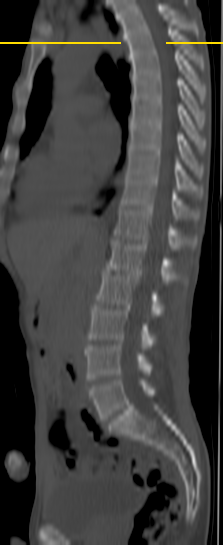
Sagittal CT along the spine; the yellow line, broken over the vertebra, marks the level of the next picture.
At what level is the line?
Level: T5.
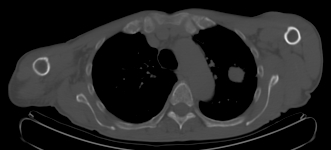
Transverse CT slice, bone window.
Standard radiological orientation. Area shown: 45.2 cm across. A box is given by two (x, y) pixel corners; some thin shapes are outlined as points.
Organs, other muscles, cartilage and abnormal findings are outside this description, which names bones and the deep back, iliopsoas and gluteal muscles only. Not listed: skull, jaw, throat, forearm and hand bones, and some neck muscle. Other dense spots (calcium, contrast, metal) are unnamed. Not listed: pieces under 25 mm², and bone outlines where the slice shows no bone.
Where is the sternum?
At (173, 13)-(186, 24) and (153, 15)-(163, 23).
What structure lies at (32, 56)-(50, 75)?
Right humerus.
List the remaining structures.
Left 3rd rib: (251, 48)-(257, 57)
Right deep back muscles: (158, 119)-(177, 134)
Right scapula: outline (79, 93) (83, 93) (85, 95) (95, 116) (102, 124) (113, 126) (115, 128) (112, 129) (101, 125) (96, 120) (89, 106) (86, 103) (77, 100) (76, 96)
Left 5th rib: (254, 89)-(260, 101)
Right 6th rib: outline (166, 107) (161, 118) (152, 127) (122, 128) (118, 125) (118, 122) (133, 125) (145, 123) (156, 117)
Right 3rd rib: (86, 64)-(90, 75)
T5 vertebra: (171, 82)-(192, 106) and (167, 113)-(194, 127)
Left 4th rib: (258, 67)-(262, 76)
Left 2nd rib: (235, 30)-(245, 39)
Left 1st rib: (206, 19)-(214, 25)
Right 2nd rib: (95, 39)-(103, 49)
Left deep back muscles: (184, 119)-(204, 133)
Left 6th rib: outline (196, 110) (204, 117) (214, 121) (225, 122) (236, 118) (242, 118) (242, 120) (233, 125) (208, 126) (196, 113)
Right 1st rib: (124, 23)-(134, 33)
Left scapula: outline (273, 74) (277, 74) (278, 78) (270, 88) (267, 106) (258, 117) (246, 124) (247, 121) (255, 117) (264, 107) (268, 94) (269, 80)
Right 5th rib: (97, 102)-(104, 111)
Right clavicle: (142, 16)-(155, 31)
Right 4th rib: (88, 84)-(93, 94)
Left humerus: (284, 25)-(300, 44)
Left clavicle: (184, 18)-(196, 31)